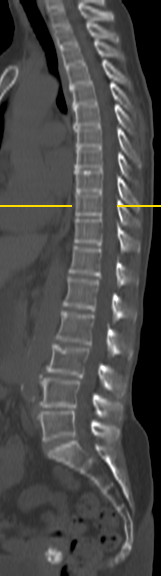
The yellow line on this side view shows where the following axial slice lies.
The line runs through the body of T10.
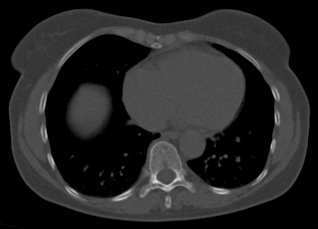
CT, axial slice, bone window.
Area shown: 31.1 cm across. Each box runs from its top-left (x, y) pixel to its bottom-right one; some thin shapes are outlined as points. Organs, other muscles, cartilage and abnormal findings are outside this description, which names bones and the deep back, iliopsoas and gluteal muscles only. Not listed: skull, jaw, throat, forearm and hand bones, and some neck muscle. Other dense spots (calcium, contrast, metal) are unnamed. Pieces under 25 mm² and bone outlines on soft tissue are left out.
The part of T9 is at (166, 194) to (169, 207). T10 vertebra: (140, 141) to (194, 197). Left 5th rib at (238, 50) to (260, 70). The left 6th rib is at (272, 87) to (279, 101). Left 7th rib at (275, 111) to (279, 124). Left 8th rib: (271, 139) to (274, 152). Left 9th rib: (251, 170) to (266, 186). Left 10th rib at (209, 187) to (228, 193). Right 5th rib: (57, 37) to (88, 67). Right 6th rib: (40, 93) to (46, 113). Right 7th rib at (41, 127) to (46, 143). The right 8th rib is at (47, 154) to (54, 169). Right 9th rib at (66, 187) to (86, 201). Right 10th rib at (112, 188) to (133, 200). Sternum: (151, 42) to (160, 47). The left deep back muscles are at (174, 190) to (216, 207). The right deep back muscles are at (124, 191) to (163, 209).